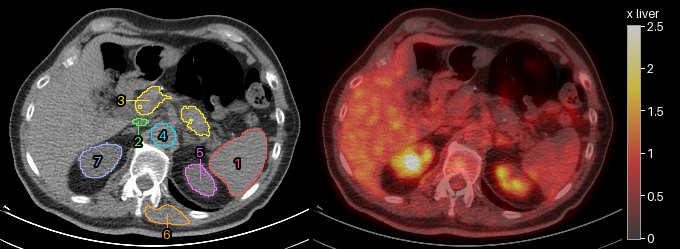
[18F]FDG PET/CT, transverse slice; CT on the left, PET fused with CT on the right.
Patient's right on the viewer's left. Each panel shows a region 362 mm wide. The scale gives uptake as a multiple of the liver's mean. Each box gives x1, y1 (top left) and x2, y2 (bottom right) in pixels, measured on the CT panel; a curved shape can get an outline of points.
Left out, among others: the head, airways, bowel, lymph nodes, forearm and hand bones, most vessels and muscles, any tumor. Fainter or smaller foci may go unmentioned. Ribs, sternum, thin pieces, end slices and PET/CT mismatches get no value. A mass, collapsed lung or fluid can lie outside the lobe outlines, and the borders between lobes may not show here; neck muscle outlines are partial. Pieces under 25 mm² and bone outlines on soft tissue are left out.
Abdominal level.
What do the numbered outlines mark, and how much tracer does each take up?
1: spleen, mean uptake 0.7 times the liver's
2: inferior vena cava
3: pancreas, mean uptake 0.6 times the liver's
4: aorta, mean uptake 0.8 times the liver's
5: left kidney, mean uptake 1.3 times the liver's
6: left deep back muscles, mean uptake 0.5 times the liver's
7: right kidney, mean uptake 2.1 times the liver's
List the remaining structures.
Left adrenal gland: x1=183 y1=132 x2=198 y2=144
Right adrenal gland: x1=122 y1=127 x2=138 y2=134
Gallbladder: x1=91 y1=95 x2=99 y2=104
Liver: x1=30 y1=33 x2=149 y2=189; mean uptake on this slice 1.0 times the whole liver's mean
Left lower lobe: x1=169 y1=183 x2=195 y2=208
Stomach: x1=126 y1=42 x2=180 y2=89; mean uptake 0.2 times the liver's
Right deep back muscles: x1=87 y1=195 x2=133 y2=215; mean uptake 0.6 times the liver's
Vertebrae (parts of two levels): x1=122 y1=145 x2=167 y2=206 and x1=135 y1=199 x2=140 y2=214; mean uptake 0.9 times the liver's
Right ribs: x1=37 y1=76 x2=48 y2=87 and x1=27 y1=104 x2=33 y2=119 and x1=27 y1=153 x2=37 y2=174 and x1=72 y1=197 x2=89 y2=202
Left ribs: x1=267 y1=73 x2=277 y2=87 and x1=276 y1=109 x2=283 y2=123 and x1=273 y1=144 x2=279 y2=158 and x1=242 y1=184 x2=258 y2=199 and x1=190 y1=211 x2=207 y2=217
On PET there is increased uptake at x1=90 y1=154 x2=107 y2=170, in or next to the right kidney (peak over 2.5 x liver, where the scale ends).